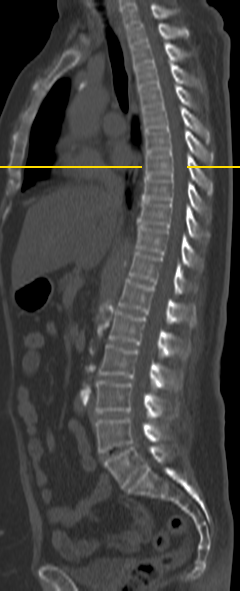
The yellow line on this side view shows where the following axial slice lies.
The slice is at T8.
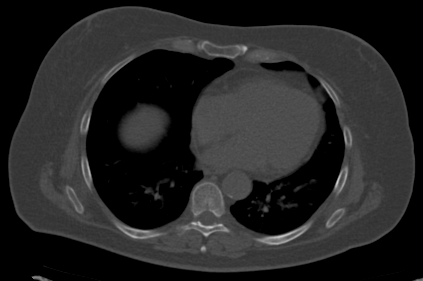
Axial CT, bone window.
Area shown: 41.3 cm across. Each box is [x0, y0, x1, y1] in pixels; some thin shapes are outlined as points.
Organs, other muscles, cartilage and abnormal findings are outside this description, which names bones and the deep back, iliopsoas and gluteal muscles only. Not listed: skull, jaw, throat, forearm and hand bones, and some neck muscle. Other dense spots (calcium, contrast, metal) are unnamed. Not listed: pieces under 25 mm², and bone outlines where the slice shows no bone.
| Structure | Location |
|---|---|
| T8 vertebra | [192, 182, 223, 216] and [176, 220, 234, 235] |
| left 5th rib | [321, 80, 338, 105] |
| left 6th rib | [344, 126, 351, 148] |
| left 7th rib | [333, 166, 346, 195] |
| left 8th rib | outline 309,223 300,235 280,244 269,244 253,239 281,236 298,230 |
| right 5th rib | [101, 57, 131, 82] |
| right 6th rib | [81, 111, 89, 135] |
| right 7th rib | [82, 157, 91, 190] |
| right 8th rib | [116, 223, 166, 238] |
| sternum | [201, 41, 238, 58] |
| left scapula | [326, 209, 344, 227] |
| right scapula | [66, 186, 82, 212] |
| left deep back muscles | [209, 234, 246, 252] |
| right deep back muscles | [166, 231, 200, 250] |